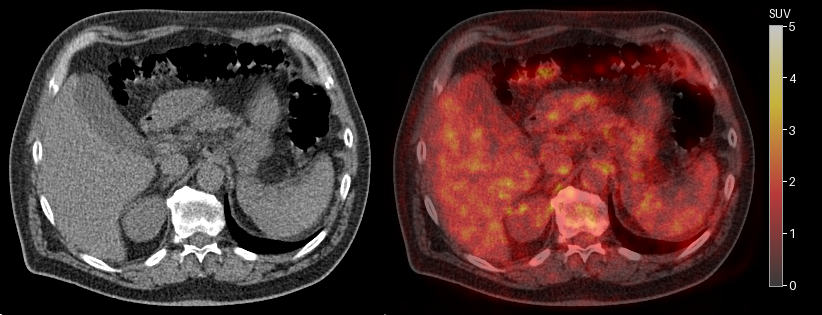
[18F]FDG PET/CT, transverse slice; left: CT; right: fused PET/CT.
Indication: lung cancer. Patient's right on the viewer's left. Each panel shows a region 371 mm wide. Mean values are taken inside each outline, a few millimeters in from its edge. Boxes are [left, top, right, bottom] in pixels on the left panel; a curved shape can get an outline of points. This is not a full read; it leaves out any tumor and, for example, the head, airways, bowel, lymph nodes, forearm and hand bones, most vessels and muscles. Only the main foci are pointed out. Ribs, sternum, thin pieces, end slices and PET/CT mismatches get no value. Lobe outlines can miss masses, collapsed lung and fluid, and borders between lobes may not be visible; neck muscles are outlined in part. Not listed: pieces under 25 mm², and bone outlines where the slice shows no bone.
Lower chest and upper abdomen.
The right adrenal gland is at [160, 176, 174, 188]. Gallbladder [75, 75, 139, 149]: SUVmean 1.4. The right kidney is at [123, 195, 165, 242], SUVmean 1.7. The liver is at [43, 75, 154, 260], SUVmean 1.8. Left lower lobe: outline 225,201 228,214 244,233 285,246 302,244 277,252 255,252 241,246 229,229. Pancreas [189, 106, 251, 137]: SUVmean 1.4. Spleen [237, 163, 333, 237]: SUVmean 1.6. The stomach is at [235, 86, 279, 171] and [152, 87, 210, 122], SUVmean 1.7. Aorta, [197, 164, 223, 191], SUVmean 1.4. Inferior vena cava, [160, 153, 187, 175], SUVmean 1.9. The portal and splenic vein is at [155, 141, 176, 152]. Left deep back muscles [206, 255, 257, 280]: SUVmean 0.7. The right deep back muscles are at [135, 258, 196, 285], SUVmean 0.8. Vertebrae (parts of two levels) at [179, 189, 218, 205] and [173, 217, 223, 237] and [178, 244, 220, 260]. Right ribs at [49, 78, 57, 91] and [34, 141, 40, 160] and [41, 195, 53, 223] and [173, 237, 177, 243] and [144, 248, 166, 265] and [81, 253, 114, 271]. Left ribs at [326, 76, 331, 86] and [345, 129, 351, 146] and [341, 173, 350, 197] and [295, 230, 325, 257] and [234, 247, 257, 259].